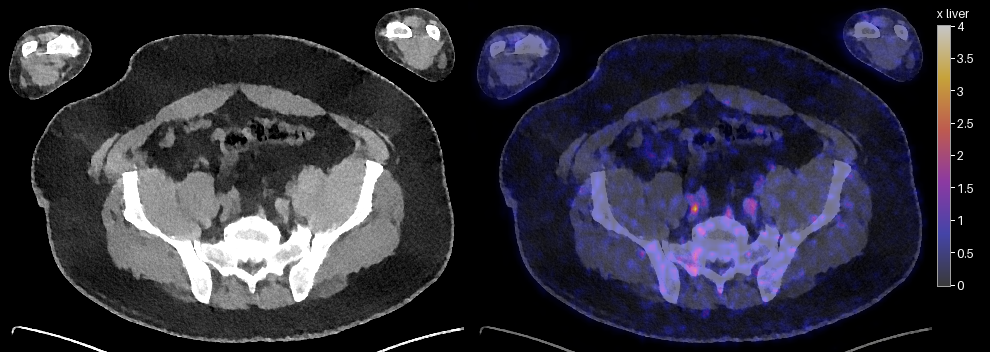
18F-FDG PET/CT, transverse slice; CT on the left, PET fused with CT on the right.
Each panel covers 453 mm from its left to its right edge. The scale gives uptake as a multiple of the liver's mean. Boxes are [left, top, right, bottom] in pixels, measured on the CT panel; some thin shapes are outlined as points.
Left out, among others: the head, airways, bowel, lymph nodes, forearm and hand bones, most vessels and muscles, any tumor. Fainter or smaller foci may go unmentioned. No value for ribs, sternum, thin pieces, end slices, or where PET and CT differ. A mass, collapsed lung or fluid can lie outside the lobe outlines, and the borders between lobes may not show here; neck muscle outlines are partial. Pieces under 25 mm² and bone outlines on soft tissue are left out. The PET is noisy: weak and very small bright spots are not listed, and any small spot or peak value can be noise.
Pelvic level.
Left iliac artery: [286, 185, 293, 193]. The right iliac artery is at [227, 188, 237, 197]. Left iliac vein: [275, 200, 289, 216]. Right iliac vein at [220, 195, 233, 217]. The left paraspinal muscles are at [258, 277, 288, 307], about 0.3 x liver. Right paraspinal muscles, [215, 279, 246, 307], about 0.4 x liver. Left gluteus maximus: [320, 283, 345, 294]. Right gluteus maximus at [169, 292, 188, 301]. Left gluteus medius [320, 183, 400, 278]: about 0.3 x liver. The right gluteus medius is at [106, 220, 186, 284], about 0.3 x liver. Right gluteus minimus at [117, 198, 120, 207]. The left iliopsoas muscle is at [290, 155, 366, 228], about 0.3 x liver. Right iliopsoas muscle, [140, 171, 216, 237], about 0.3 x liver. Left iliac bone, outline 367,161 378,162 383,167 370,191 369,213 330,243 313,276 309,292 301,301 294,301 290,287 291,270 310,252 314,234 333,230 353,212 361,198, about 0.6 x liver. Right iliac bone outline 130,170 137,170 138,196 144,215 165,233 178,240 189,240 198,261 211,273 209,301 201,302 193,295 190,277 178,251 160,236 142,230 127,218 122,174: about 0.7 x liver. The sacrum is at [195, 230, 310, 293], about 0.7 x liver. The vertebra is at [230, 217, 277, 232].